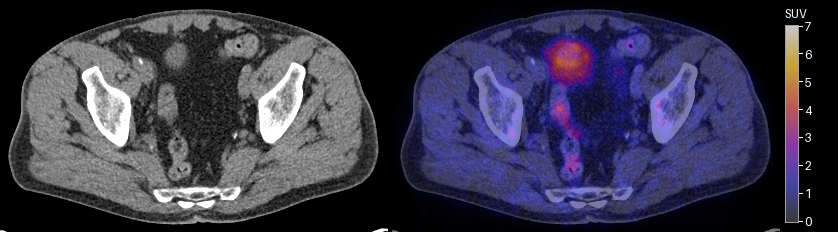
18F-FDG PET/CT, transverse slice; CT on the left, PET fused with CT on the right.
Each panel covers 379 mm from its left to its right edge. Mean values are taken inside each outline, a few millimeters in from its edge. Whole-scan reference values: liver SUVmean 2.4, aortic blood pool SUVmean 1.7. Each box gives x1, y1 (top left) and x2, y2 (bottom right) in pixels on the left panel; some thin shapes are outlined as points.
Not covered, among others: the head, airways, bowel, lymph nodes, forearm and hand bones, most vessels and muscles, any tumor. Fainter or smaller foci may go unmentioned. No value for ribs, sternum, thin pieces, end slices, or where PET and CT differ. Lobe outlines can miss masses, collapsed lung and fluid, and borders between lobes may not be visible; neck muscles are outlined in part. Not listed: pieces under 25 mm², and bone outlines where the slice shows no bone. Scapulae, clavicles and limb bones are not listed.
Pelvic level.
The left iliac artery is at x1=241 y1=64 x2=251 y2=75. The right iliac artery is at x1=132 y1=56 x2=142 y2=67. Left iliac vein at x1=238 y1=75 x2=249 y2=95. Right iliac vein, x1=138 y1=61 x2=152 y2=83, SUVmean about 1.2, below the liver. The left gluteus maximus is at x1=238 y1=136 x2=354 y2=206, SUVmean about 0.8. The right gluteus maximus is at x1=32 y1=135 x2=154 y2=209, SUVmean about 0.9. Left gluteus medius outline 330,61 343,65 354,91 357,114 352,134 321,138 297,149 280,152 295,136 314,124 329,104 326,67: SUVmean about 0.8. The right gluteus medius is at x1=27 y1=75 x2=72 y2=141, SUVmean about 1.0. Left gluteus minimus, outline 315,59 323,62 322,98 306,123 299,130 290,132 309,95 310,64, SUVmean about 0.9. The right gluteus minimus is at outline 62,70 71,71 75,94 98,135 82,129 62,100 58,83, SUVmean about 0.9. Left iliopsoas, x1=249 y1=38 x2=309 y2=94, SUVmean about 0.7. Right iliopsoas, x1=73 y1=45 x2=137 y2=92, SUVmean about 0.9. The left hip bone is at x1=258 y1=62 x2=305 y2=141, SUVmean about 1.2. The right hip bone is at x1=82 y1=67 x2=131 y2=146, SUVmean about 1.2. Sacrum x1=153 y1=187 x2=240 y2=207: SUVmean about 0.8.
Further areas of uptake in the abdomen or pelvis: x1=162 y1=57 x2=187 y2=68; peak SUV 4.7 in this picture.